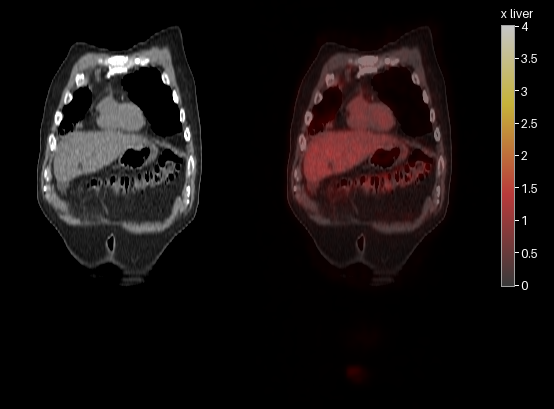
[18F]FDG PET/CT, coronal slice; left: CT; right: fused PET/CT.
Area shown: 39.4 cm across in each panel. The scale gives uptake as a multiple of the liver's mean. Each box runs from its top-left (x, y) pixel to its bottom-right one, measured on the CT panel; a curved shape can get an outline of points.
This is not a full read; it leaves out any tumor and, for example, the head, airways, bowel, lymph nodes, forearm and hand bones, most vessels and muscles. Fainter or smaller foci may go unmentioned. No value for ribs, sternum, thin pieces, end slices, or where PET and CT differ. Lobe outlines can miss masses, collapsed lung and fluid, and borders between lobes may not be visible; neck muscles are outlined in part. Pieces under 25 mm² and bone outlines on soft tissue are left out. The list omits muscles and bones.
The plane lies in the front part of the trunk.
Gallbladder at (59, 181) to (67, 189). The liver is at (53, 131) to (144, 180), mean uptake on this slice 0.9 times the whole liver's mean. The right middle lobe is at (61, 91) to (91, 130), mean uptake 0.3 times the liver's. The left upper lobe is at (122, 69) to (181, 133), mean uptake 0.1 times the liver's. The stomach is at (119, 140) to (157, 168), mean uptake 0.4 times the liver's. The myocardium is at (119, 103) to (145, 130). Left ventricle (124, 106) to (140, 127): mean uptake 0.8 times the liver's. Right ventricle, (97, 94) to (123, 130), mean uptake 0.7 times the liver's.